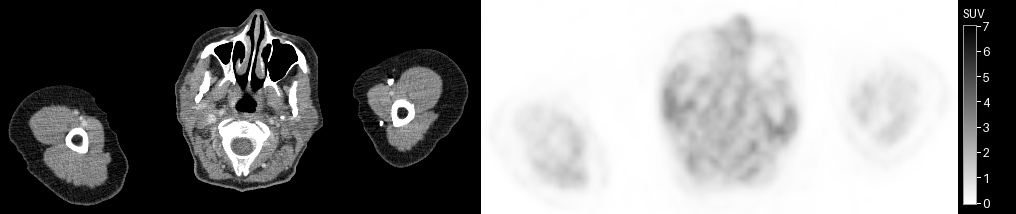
18F-FDG PET/CT, transverse slice; CT on the left, PET in inverted gray scale on the right.
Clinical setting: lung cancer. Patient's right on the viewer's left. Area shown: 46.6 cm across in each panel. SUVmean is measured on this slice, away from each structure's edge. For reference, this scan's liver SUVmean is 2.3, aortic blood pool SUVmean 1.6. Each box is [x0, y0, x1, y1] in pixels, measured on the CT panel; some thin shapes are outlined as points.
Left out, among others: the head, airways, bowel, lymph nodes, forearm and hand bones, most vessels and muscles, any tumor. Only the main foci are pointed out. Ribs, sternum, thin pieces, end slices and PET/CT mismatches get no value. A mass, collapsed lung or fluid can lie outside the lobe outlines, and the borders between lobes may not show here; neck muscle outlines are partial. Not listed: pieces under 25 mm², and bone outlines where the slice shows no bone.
Level of the upper cervical spine.
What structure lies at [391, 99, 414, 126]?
Left humerus, mean SUV 0.5.
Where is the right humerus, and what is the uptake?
At [66, 128, 87, 153]; mean SUV 0.7.
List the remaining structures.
Cervical vertebrae (parts of two levels): [219, 119, 230, 128] and [256, 121, 269, 135] and [220, 121, 264, 174]; mean SUV 1.8